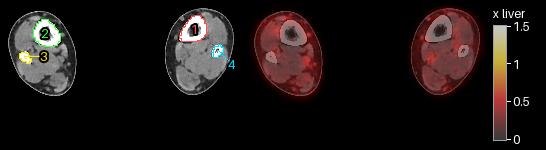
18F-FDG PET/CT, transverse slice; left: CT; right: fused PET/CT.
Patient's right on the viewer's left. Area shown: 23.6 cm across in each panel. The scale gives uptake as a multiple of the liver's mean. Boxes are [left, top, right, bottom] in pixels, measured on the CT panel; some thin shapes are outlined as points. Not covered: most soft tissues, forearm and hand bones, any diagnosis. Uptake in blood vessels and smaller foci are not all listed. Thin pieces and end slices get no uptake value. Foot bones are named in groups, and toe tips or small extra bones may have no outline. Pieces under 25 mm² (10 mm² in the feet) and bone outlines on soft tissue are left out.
Lower legs.
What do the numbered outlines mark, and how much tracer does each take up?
1: left tibia, mean uptake 0.1 times the liver's
2: right tibia, mean uptake 0.1 times the liver's
3: right fibula
4: left fibula